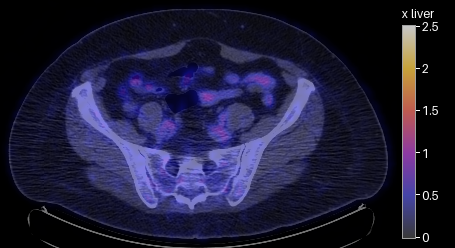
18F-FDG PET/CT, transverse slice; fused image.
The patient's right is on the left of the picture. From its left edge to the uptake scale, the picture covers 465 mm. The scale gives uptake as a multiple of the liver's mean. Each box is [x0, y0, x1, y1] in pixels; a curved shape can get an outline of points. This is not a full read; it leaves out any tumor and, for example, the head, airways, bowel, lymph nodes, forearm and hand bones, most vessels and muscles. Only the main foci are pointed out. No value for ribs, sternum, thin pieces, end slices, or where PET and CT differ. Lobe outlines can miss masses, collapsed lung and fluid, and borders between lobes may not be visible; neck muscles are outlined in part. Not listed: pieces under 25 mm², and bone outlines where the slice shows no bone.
Pelvis.
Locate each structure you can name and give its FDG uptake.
Left iliac artery at [219, 113, 223, 121]. The right iliac artery is at [163, 120, 169, 125]. Left iliac vein at [210, 126, 230, 140]. The right iliac vein is at [156, 126, 168, 137]. The left deep back muscles are at [199, 200, 221, 212]. Right deep back muscles [161, 198, 186, 212]: mean uptake 0.3 times the liver's. Left gluteus maximus [247, 164, 301, 203]: mean uptake 0.2 times the liver's. The right gluteus maximus is at outline 87,168 99,169 122,182 134,192 138,204 133,205 92,182 85,174, mean uptake 0.2 times the liver's. Left gluteus medius, outline 313,102 320,106 322,117 319,135 313,147 305,154 258,175 258,167 269,147 301,124, mean uptake 0.2 times the liver's. Right gluteus medius [66, 118, 130, 180]: mean uptake 0.3 times the liver's. Left iliacus, outline 292,91 292,103 282,120 262,135 247,139 245,134 264,117 275,113, mean uptake 0.2 times the liver's. Left psoas, [223, 104, 252, 130], mean uptake 0.3 times the liver's. The right psoas is at [138, 104, 163, 133], mean uptake 0.3 times the liver's. The right iliacus is at [102, 110, 141, 143], mean uptake 0.3 times the liver's. The left ilium is at outline 300,78 309,81 313,89 296,119 265,146 246,193 237,204 231,205 227,196 239,174 245,144 267,135 283,119 297,95, mean uptake 0.4 times the liver's. Right ilium, outline 86,82 90,83 94,104 108,127 118,136 140,147 138,152 144,159 145,174 156,198 154,207 144,203 138,194 126,158 116,143 82,117 72,92, mean uptake 0.5 times the liver's. The sacrum is at [140, 146, 242, 208], mean uptake 0.5 times the liver's.